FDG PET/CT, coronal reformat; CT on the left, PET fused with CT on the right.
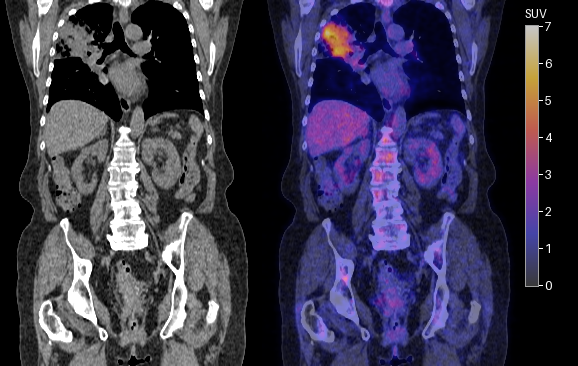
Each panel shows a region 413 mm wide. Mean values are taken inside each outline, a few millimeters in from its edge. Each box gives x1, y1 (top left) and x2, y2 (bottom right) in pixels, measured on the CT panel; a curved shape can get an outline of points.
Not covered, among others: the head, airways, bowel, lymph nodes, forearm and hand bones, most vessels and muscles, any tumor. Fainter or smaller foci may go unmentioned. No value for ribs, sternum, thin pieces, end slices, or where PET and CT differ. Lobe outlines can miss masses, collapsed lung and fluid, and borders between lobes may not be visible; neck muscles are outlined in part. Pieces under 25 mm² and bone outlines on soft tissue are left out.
The plane lies in the middle of the trunk.
| Structure | Location | Uptake |
|---|---|---|
| right adrenal gland | x1=97 y1=126 x2=106 y2=136 | - |
| left kidney | x1=142 y1=137 x2=180 y2=189 | SUVmean 2.1 |
| right kidney | x1=71 y1=139 x2=107 y2=194 | SUVmean 1.8 |
| liver | x1=45 y1=99 x2=107 y2=157 | SUVmean 2.5 |
| left lower lobe | x1=142 y1=62 x2=203 y2=117 | SUVmean 0.4 |
| right lower lobe | x1=46 y1=58 x2=121 y2=119 | SUVmean 0.7 |
| left upper lobe | x1=131 y1=0 x2=193 y2=74 | SUVmean 0.4 |
| right upper lobe | x1=76 y1=4 x2=110 y2=42 | SUVmean 0.6 |
| pancreas | x1=171 y1=131 x2=180 y2=138 | - |
| spleen | x1=189 y1=116 x2=202 y2=136 and x1=161 y1=113 x2=174 y2=115 | SUVmean 1.8 |
| stomach | x1=148 y1=116 x2=160 y2=125 | - |
| left atrium | x1=106 y1=64 x2=138 y2=93 | SUVmean 1.5 |
| aorta | x1=130 y1=107 x2=143 y2=138 and x1=125 y1=24 x2=141 y2=38 | SUVmean 1.6 |
| pulmonary artery | x1=133 y1=43 x2=148 y2=53 and x1=90 y1=54 x2=102 y2=61 | SUVmean 1.7 |
| left gluteus maximus | x1=217 y1=270 x2=228 y2=307 | SUVmean 0.7 |
| left gluteus medius | x1=186 y1=220 x2=220 y2=294 | SUVmean 0.7 |
| right gluteus medius | x1=37 y1=225 x2=64 y2=301 | SUVmean 0.7 |
| right gluteus minimus | outline 67,257 71,259 72,279 63,296 56,297 64,281 | SUVmean 0.8 |
| left psoas | x1=139 y1=163 x2=156 y2=213 | SUVmean 0.7 |
| left iliacus | x1=165 y1=225 x2=178 y2=239 | - |
| right psoas | x1=90 y1=169 x2=108 y2=232 | SUVmean 0.8 |
| right iliopsoas | x1=68 y1=229 x2=93 y2=258 | SUVmean 1.0 |
| left hip bone | outline 183,212 192,214 192,219 185,229 182,252 182,277 187,289 187,299 184,306 185,316 181,326 174,327 170,335 161,339 160,328 165,324 171,311 172,287 175,281 175,274 167,264 164,252 167,246 172,242 176,242 182,234 180,223 | SUVmean 1.5 |
| right ilium and acetabulum | outline 64,218 67,221 67,235 73,249 80,255 81,259 86,259 91,265 87,284 96,322 82,314 78,314 67,297 67,291 74,277 74,265 72,253 64,239 64,231 60,226 60,221 | SUVmean 1.4 |
| right ischium | x1=99 y1=328 x2=107 y2=341 | - |
| sacrum | x1=111 y1=238 x2=146 y2=249 | SUVmean 1.7 |
| left femur | x1=206 y1=300 x2=217 y2=324 | - |
| right femur | x1=39 y1=300 x2=71 y2=342 and x1=68 y1=300 x2=72 y2=307 | SUVmean 0.8 |
| left scapula | x1=208 y1=41 x2=214 y2=74 and x1=199 y1=0 x2=212 y2=10 | SUVmean 1.0 |
| right scapula | x1=32 y1=30 x2=39 y2=76 and x1=37 y1=0 x2=52 y2=16 | SUVmean 1.2 |
| vertebrae (parts of 8 levels) | x1=119 y1=0 x2=129 y2=5 and x1=122 y1=128 x2=126 y2=129 and x1=116 y1=130 x2=131 y2=144 and x1=111 y1=148 x2=137 y2=166 and x1=108 y1=167 x2=138 y2=183 and x1=108 y1=186 x2=137 y2=205 and x1=111 y1=203 x2=140 y2=222 and x1=107 y1=221 x2=145 y2=241 | SUVmean 2.2 |
| right ribs | x1=89 y1=0 x2=99 y2=3 and x1=68 y1=9 x2=75 y2=14 and x1=58 y1=21 x2=63 y2=27 and x1=53 y1=32 x2=57 y2=40 and x1=50 y1=49 x2=53 y2=55 and x1=48 y1=64 x2=52 y2=70 and x1=46 y1=79 x2=50 y2=85 and x1=43 y1=96 x2=47 y2=104 and x1=40 y1=116 x2=44 y2=125 and x1=40 y1=141 x2=42 y2=149 and x1=48 y1=165 x2=49 y2=170 | - |
| left ribs | x1=174 y1=4 x2=181 y2=8 and x1=183 y1=13 x2=188 y2=18 and x1=189 y1=24 x2=192 y2=33 and x1=191 y1=39 x2=195 y2=46 and x1=194 y1=54 x2=198 y2=63 and x1=197 y1=71 x2=201 y2=82 and x1=199 y1=90 x2=204 y2=98 and x1=205 y1=111 x2=208 y2=119 and x1=207 y1=135 x2=210 y2=144 | - |
Focal uptake in the chest, right of the midline, at x1=60 y1=24 x2=89 y2=57: peak SUV 6.4 in this picture.